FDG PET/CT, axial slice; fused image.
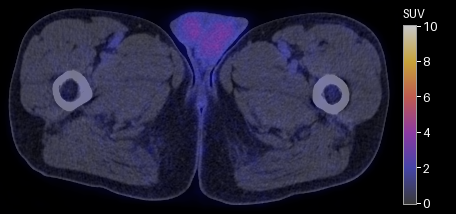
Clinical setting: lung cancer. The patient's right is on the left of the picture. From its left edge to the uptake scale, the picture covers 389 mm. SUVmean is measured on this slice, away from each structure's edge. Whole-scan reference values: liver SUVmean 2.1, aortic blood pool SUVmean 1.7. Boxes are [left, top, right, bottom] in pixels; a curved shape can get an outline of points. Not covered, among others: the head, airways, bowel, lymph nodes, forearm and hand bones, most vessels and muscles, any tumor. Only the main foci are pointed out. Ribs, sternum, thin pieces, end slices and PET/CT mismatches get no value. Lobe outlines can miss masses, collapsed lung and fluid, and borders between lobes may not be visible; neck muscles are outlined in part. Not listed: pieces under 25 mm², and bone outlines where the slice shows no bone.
Level of the upper thighs, below the pelvic bones.
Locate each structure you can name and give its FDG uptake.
Structures:
- Left gluteus maximus: [243, 125, 344, 186]; mean SUV 0.5
- Right gluteus maximus: [48, 124, 151, 181]; mean SUV 0.5
- Left femur: [313, 74, 348, 113]; mean SUV 0.8
- Right femur: [52, 70, 92, 110]; mean SUV 0.7